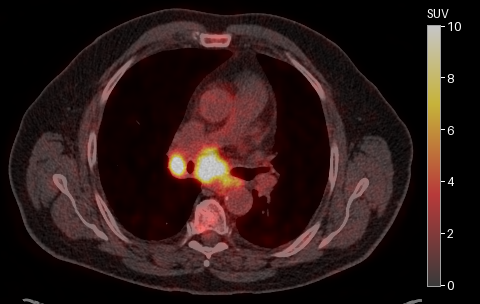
[18F]FDG PET/CT, axial view; PET fused with CT.
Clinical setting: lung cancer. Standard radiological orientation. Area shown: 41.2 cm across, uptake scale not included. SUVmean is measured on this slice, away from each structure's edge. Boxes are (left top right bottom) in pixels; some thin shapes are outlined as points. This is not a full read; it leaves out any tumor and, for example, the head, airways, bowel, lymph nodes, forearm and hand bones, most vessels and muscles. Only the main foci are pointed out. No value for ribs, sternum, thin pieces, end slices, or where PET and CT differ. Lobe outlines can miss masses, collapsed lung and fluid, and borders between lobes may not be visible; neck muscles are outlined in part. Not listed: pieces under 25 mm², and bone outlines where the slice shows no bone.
Chest.
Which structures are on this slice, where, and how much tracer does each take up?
| Structure | Location | Uptake |
|---|---|---|
| left lower lobe | (237 191 309 247) | SUVmean 0.9 |
| right lower lobe | (113 176 200 239) | SUVmean 0.7 |
| left upper lobe | (258 55 329 216) | SUVmean 0.5 |
| right upper lobe | (98 49 229 205) | SUVmean 0.4 |
| aorta | (200 88 231 121) and (224 185 252 215) | SUVmean 1.9 |
| pulmonary artery | outline 243,76 259,80 265,95 262,108 246,126 239,142 200,151 178,161 175,158 178,146 226,124 235,107 238,79 | SUVmean 1.7 |
| left deep back muscles | (213 253 254 272) | SUVmean 0.8 |
| right deep back muscles | (158 249 202 268) | SUVmean 0.6 |
| left scapula | outline 363,178 367,179 368,184 362,193 352,200 346,222 326,244 320,246 321,242 342,224 349,198 | - |
| right scapula | outline 55,174 60,174 65,178 67,189 83,219 93,224 106,236 106,239 98,236 82,221 69,197 55,184 53,180 | - |
| sternum | (200 33 230 46) | - |
| vertebrae (parts of two levels) | (192 200 226 233) and (189 242 226 256) and (204 260 208 265) | SUVmean 2.6 |
| right ribs | (101 60 131 104) and (87 132 95 170) and outline 96,196 100,197 120,233 129,242 116,235 107,224 96,201 and (182 225 191 242) | - |
| left ribs | (292 60 325 99) and (329 146 337 191) and outline 315,225 317,225 316,232 297,252 286,256 272,255 288,248 298,237 | - |
There is a focus of increased uptake in the chest, right of the midline, next to the right upper lobe and the right lower lobe (peak above SUV 10, the top of the scale), at (168 152 186 178). Focal uptake in the chest, near the midline, next to the pulmonary artery and the aorta, at (192 146 242 194): peak above SUV 10, the top of the scale.